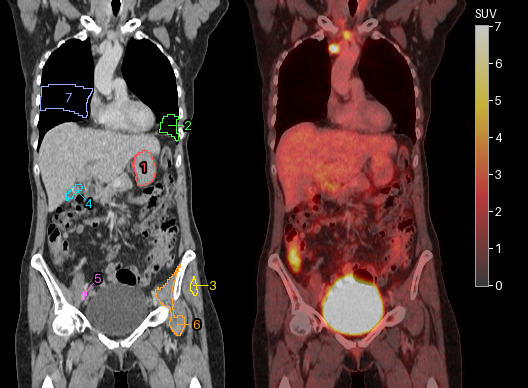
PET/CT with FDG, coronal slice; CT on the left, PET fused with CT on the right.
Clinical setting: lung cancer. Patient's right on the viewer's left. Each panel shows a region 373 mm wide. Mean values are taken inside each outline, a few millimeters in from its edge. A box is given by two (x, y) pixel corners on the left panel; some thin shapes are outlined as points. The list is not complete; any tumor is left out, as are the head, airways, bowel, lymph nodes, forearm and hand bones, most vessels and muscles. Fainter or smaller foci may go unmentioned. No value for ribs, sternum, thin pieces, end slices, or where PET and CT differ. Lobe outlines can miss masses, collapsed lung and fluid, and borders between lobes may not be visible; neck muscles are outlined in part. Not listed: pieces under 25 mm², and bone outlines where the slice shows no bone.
The plane lies in the front part of the trunk.
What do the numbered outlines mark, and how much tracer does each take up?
1: stomach, SUVmean 2.3, similar to the liver
2: left lower lobe
3: left gluteus medius
4: gallbladder
5: right iliac vein
6: left iliopsoas, SUVmean 1.1
7: right middle lobe, SUVmean 0.4, well below the liver
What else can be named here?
Urinary bladder: (85, 292)-(146, 335); peak above SUV 7, the top of the scale
Liver: (38, 122)-(159, 211); SUVmean 2.5
Right lower lobe: outline (46, 109) (62, 109) (63, 111) (73, 112) (83, 119) (63, 121) (58, 125) (51, 126) (42, 135) (38, 145) (40, 140) (40, 131) (38, 130) (40, 111) (45, 111); SUVmean 0.4, well below the liver
Left upper lobe: (122, 39)-(178, 123); SUVmean 0.4, well below the liver
Right upper lobe: (40, 39)-(92, 87); SUVmean 0.4, well below the liver
Pancreas: (98, 172)-(131, 203); SUVmean 2.0, below the liver
Left thyroid lobe: (113, 4)-(122, 23)
Right thyroid lobe: (105, 4)-(112, 21)
Myocardium: (121, 99)-(155, 132); SUVmean 1.4, below the liver
Right atrium: (87, 90)-(101, 123); SUVmean 1.3, below the liver
Left ventricle: (130, 103)-(151, 128); SUVmean 1.6, below the liver
Right ventricle: (101, 90)-(136, 132); SUVmean 1.8, below the liver
Aorta: (94, 45)-(122, 96); SUVmean 1.9, below the liver
Left iliac artery: (151, 291)-(154, 295)
Right iliac artery: (83, 283)-(87, 290)
Left external iliac or femoral vein: (152, 296)-(157, 305)
Portal and splenic vein: (113, 180)-(122, 186)
Pulmonary artery: (112, 77)-(126, 91); SUVmean 1.6, below the liver
Right gluteus medius: (27, 277)-(39, 320); SUVmean 0.9
Left gluteus minimus: (182, 266)-(192, 299); SUVmean 1.1
Right gluteus minimus: (38, 274)-(50, 312); SUVmean 0.9
Right iliopsoas: (51, 274)-(83, 306) and (51, 337)-(65, 351); SUVmean 1.2
Left acetabulum and pubic bone: outline (160, 306) (166, 307) (166, 318) (156, 325) (146, 325) (130, 346) (121, 346) (121, 341) (130, 336) (151, 311); SUVmean 1.6
Left ilium: outline (188, 249) (191, 249) (194, 253) (194, 258) (187, 262) (183, 270) (180, 279) (180, 291) (178, 292) (178, 297) (174, 299) (177, 272) (181, 267) (183, 255); SUVmean 1.3
Right ilium and acetabulum: outline (36, 253) (39, 253) (44, 261) (48, 273) (53, 282) (56, 283) (65, 301) (70, 306) (75, 307) (88, 322) (89, 327) (85, 327) (83, 331) (77, 331) (73, 320) (71, 321) (65, 316) (57, 316) (54, 312) (54, 298) (45, 277) (39, 269) (31, 265) (31, 259); SUVmean 1.3
Right pubic bone: (99, 334)-(117, 348)
Left clavicle: (121, 19)-(139, 31); SUVmean 0.8
Right clavicle: (81, 15)-(98, 33); SUVmean 1.0
Left femur: (189, 377)-(200, 387)
Right femur: (52, 315)-(73, 335) and (42, 377)-(53, 387); SUVmean 0.6
Right ribs: (74, 32)-(85, 40) and (57, 41)-(64, 46) and (45, 52)-(50, 59) and (40, 62)-(44, 68) and (37, 75)-(39, 83) and (36, 96)-(39, 104) and (34, 114)-(37, 125) and (34, 141)-(37, 149) and (35, 165)-(37, 173)
Left ribs: (136, 30)-(147, 38) and (157, 45)-(161, 51) and (167, 56)-(172, 65) and (174, 69)-(176, 78) and (177, 86)-(180, 96) and (179, 109)-(181, 119) and (179, 129)-(182, 138) and (176, 156)-(180, 166)
On PET there is increased uptake at (84, 274)-(145, 335), in or next to the urinary bladder (peak above SUV 7, the top of the scale).
There is a focus of increased uptake in the chest, right of the midline, next to the right upper lobe (peak above SUV 7, the top of the scale), at (91, 43)-(101, 53). There is a focus of increased uptake in the chest, near the midline (peak SUV 4.8 in this picture), at (105, 30)-(112, 38).
There is increased uptake outside the named organs at (51, 249)-(62, 271) (peak SUV 5.9 in this picture).